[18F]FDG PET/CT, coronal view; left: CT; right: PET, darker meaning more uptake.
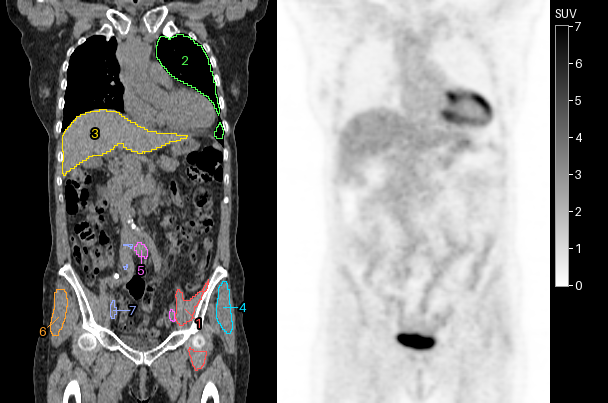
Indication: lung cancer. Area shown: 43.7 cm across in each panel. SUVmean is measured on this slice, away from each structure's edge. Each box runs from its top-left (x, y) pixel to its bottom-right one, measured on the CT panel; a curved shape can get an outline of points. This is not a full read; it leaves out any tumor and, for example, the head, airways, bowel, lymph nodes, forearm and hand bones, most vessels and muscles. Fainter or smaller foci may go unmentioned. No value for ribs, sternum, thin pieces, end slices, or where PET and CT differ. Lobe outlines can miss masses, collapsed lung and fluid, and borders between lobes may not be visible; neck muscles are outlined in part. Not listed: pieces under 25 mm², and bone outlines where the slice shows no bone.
The plane lies in the middle of the trunk.
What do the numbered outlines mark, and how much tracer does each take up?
1: left iliopsoas, SUVmean 0.9
2: left upper lobe, SUVmean 0.5
3: liver, SUVmean 2.5
4: left gluteus medius, SUVmean 1.1
5: left iliac or femoral vein
6: right gluteus medius, SUVmean 0.8
7: right iliac or femoral vein
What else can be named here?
Urinary bladder: (121, 336) to (158, 350); peak above SUV 7, the top of the scale
Gallbladder: (83, 156) to (102, 168); SUVmean 1.1
Left lower lobe: (217, 139) to (222, 143)
Right middle lobe: (62, 86) to (122, 128); SUVmean 0.6
Right upper lobe: (66, 36) to (121, 91); SUVmean 0.4
Pancreas: (117, 159) to (140, 185) and (160, 156) to (177, 170); SUVmean 2.1
Stomach: (171, 137) to (198, 155); SUVmean 2.6
Myocardium: outline (175, 88) (192, 90) (206, 97) (215, 112) (215, 119) (212, 125) (202, 130) (190, 130) (189, 128) (177, 128) (164, 121) (161, 111) (168, 112) (174, 118) (189, 126) (206, 126) (211, 119) (211, 111) (208, 105) (199, 96) (169, 96) (170, 90); SUVmean 3.7
Right atrium: (123, 90) to (157, 123); SUVmean 1.9
Left ventricle: (159, 96) to (210, 125); SUVmean 3.1
Right ventricle: (159, 116) to (176, 128)
Aorta: (127, 43) to (161, 102) and outline (146, 176) (146, 190) (132, 197) (129, 204) (131, 222) (126, 222) (120, 215) (122, 197) (126, 191) (137, 186); SUVmean 1.8
Left iliac artery: outline (145, 234) (154, 242) (161, 262) (159, 271) (155, 271) (155, 264) (151, 258) (150, 247) (144, 237); SUVmean 1.6
Left external iliac artery: (169, 304) to (174, 310)
Right iliac artery: outline (131, 259) (133, 271) (129, 278) (122, 282) (113, 282) (112, 284) (106, 282) (103, 286) (101, 284) (100, 288) (101, 281) (106, 277) (125, 276) (128, 269) (128, 262) and (110, 294) to (113, 301)
Inferior vena cava: (122, 231) to (133, 237)
Portal and splenic vein: (118, 144) to (121, 147) and (157, 159) to (159, 162)
Pulmonary artery: (148, 62) to (170, 85); SUVmean 1.8
Left gluteus minimus: (207, 291) to (220, 335); SUVmean 1.1
Right gluteus minimus: (66, 281) to (77, 325); SUVmean 0.9
Right iliopsoas: (79, 281) to (109, 325) and (80, 352) to (93, 366); SUVmean 0.9
Left ilium, acetabulum and pubic bone: outline (217, 266) (222, 266) (226, 270) (226, 275) (222, 276) (210, 291) (201, 327) (192, 329) (182, 344) (179, 344) (176, 348) (162, 351) (149, 365) (144, 363) (144, 352) (160, 345) (174, 330) (184, 330) (185, 328) (186, 330) (190, 327) (195, 318) (197, 306) (207, 290) (209, 281) (214, 275) (214, 270); SUVmean 1.3
Right ilium, acetabulum and pubic bone: outline (64, 264) (70, 264) (72, 273) (88, 302) (93, 320) (112, 332) (127, 347) (141, 352) (141, 363) (136, 365) (132, 359) (119, 350) (109, 350) (101, 344) (96, 336) (95, 338) (83, 327) (83, 315) (75, 289) (65, 276) (59, 275) (59, 270); SUVmean 1.3
Left clavicle: (144, 7) to (166, 31); SUVmean 1.4
Right clavicle: (106, 9) to (129, 35); SUVmean 1.3
Left femur: (200, 382) to (218, 402) and (192, 334) to (204, 348); SUVmean 0.6
Right femur: (63, 381) to (80, 402) and (78, 330) to (96, 350); SUVmean 0.7
Right ribs: (96, 24) to (111, 36) and (78, 37) to (85, 44) and (67, 47) to (72, 55) and (63, 62) to (67, 70) and (61, 79) to (66, 89) and (59, 97) to (63, 108) and (56, 122) to (60, 132) and (57, 152) to (61, 160) and (57, 176) to (60, 183) and (59, 193) to (62, 200)
Left ribs: (162, 22) to (179, 36) and (189, 32) to (196, 38) and (203, 43) to (208, 51) and (209, 56) to (215, 66) and (214, 75) to (218, 85) and (218, 97) to (223, 108) and (222, 120) to (227, 130) and (224, 148) to (227, 158) and (225, 174) to (227, 183) and (224, 197) to (227, 201)